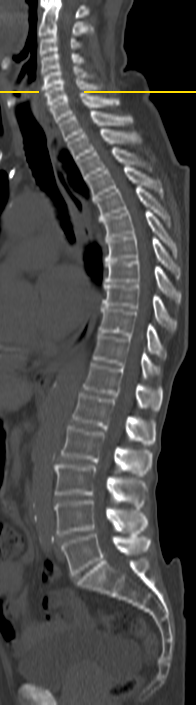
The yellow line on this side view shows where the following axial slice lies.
Level: C6.
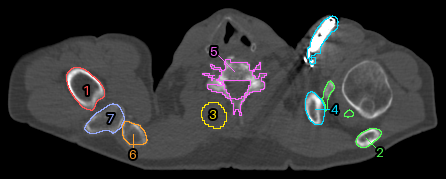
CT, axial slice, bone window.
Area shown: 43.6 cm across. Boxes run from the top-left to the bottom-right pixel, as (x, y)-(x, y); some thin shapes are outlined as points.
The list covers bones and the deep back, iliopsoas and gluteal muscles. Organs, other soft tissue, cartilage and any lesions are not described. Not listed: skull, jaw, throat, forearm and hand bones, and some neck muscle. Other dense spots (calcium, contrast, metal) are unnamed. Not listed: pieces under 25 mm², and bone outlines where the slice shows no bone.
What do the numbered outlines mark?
1: right humerus
2: left scapula
3: right deep back muscles (part)
4: left clavicle
5: C6 vertebra
6: right clavicle
7: right scapula
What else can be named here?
Part of C7: (207, 79)-(221, 84)
Left humerus: (341, 60)-(392, 118)
Left deep back muscles (part): (247, 99)-(263, 121)